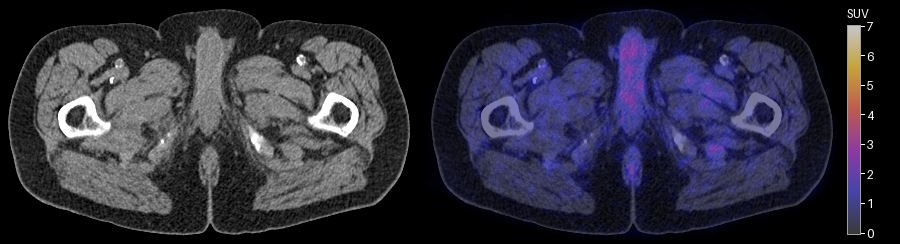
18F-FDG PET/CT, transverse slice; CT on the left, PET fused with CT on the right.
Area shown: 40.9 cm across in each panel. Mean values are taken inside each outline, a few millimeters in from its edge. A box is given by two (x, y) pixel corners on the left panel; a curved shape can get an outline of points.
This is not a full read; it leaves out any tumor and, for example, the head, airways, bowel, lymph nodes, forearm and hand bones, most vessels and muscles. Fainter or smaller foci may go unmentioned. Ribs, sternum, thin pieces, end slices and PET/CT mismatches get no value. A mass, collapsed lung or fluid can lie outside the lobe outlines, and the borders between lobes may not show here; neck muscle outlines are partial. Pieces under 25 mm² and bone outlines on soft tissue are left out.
The slice passes through the pelvis.
Anatomy and uptake:
Left gluteus maximus: (259, 149)-(365, 210); SUVmean about 0.5
Right gluteus maximus: (54, 151)-(168, 211); SUVmean about 0.5
Left ischium: (248, 126)-(262, 150)
Right ischium: (160, 140)-(165, 146)
Left femur: (308, 92)-(358, 136); SUVmean about 0.6
Right femur: (58, 96)-(110, 137); SUVmean about 0.7